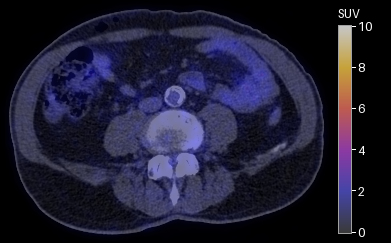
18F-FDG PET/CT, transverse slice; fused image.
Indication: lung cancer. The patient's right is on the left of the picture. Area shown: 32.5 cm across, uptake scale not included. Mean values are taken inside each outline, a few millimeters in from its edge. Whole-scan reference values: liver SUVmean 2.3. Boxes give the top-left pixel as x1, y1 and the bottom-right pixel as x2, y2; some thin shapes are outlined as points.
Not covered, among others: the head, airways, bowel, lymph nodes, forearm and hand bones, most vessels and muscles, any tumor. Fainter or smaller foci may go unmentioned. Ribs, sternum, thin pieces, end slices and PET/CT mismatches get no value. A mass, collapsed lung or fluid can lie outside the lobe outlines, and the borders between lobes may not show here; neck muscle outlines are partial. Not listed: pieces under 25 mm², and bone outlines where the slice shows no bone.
Lower abdomen, at the iliac crests.
Anatomy and uptake:
- Aorta: x1=164 y1=85 x2=183 y2=104; SUVmean 1.5, below the liver
- Inferior vena cava: x1=140 y1=96 x2=162 y2=111; SUVmean 1.3, below the liver
- Left deep back muscles: x1=183 y1=172 x2=231 y2=209; SUVmean 0.7
- Right deep back muscles: x1=114 y1=175 x2=168 y2=214; SUVmean 0.8
- Left psoas: x1=201 y1=104 x2=234 y2=148; SUVmean 0.7
- Right psoas: x1=106 y1=110 x2=143 y2=154; SUVmean 0.7
- Left ilium: x1=258 y1=142 x2=285 y2=158
- Vertebrae (parts of two levels): x1=150 y1=110 x2=203 y2=148 and x1=178 y1=153 x2=199 y2=174 and x1=147 y1=155 x2=168 y2=178 and x1=177 y1=159 x2=191 y2=175 and x1=158 y1=161 x2=171 y2=177 and x1=170 y1=186 x2=179 y2=203; SUVmean 1.2